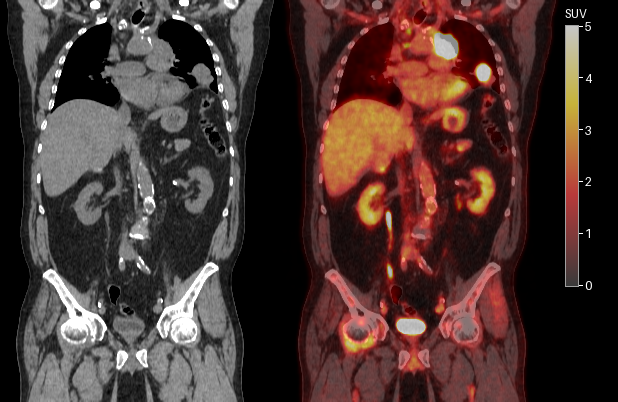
18F-FDG PET/CT, coronal reformat; CT on the left, PET fused with CT on the right.
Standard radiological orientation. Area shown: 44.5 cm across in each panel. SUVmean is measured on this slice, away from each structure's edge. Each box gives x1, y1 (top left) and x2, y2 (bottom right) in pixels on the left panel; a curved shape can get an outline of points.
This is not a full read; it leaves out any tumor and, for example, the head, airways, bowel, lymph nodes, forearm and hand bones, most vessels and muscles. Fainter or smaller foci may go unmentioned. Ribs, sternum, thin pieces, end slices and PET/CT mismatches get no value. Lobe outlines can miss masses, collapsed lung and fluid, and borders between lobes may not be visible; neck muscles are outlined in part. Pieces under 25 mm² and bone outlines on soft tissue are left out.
The plane lies in the middle of the trunk.
Anatomy and uptake:
Left adrenal: x1=160 y1=154 x2=177 y2=164
Bladder: x1=113 y1=316 x2=143 y2=336; peak above the display maximum of SUV 5
Left kidney: x1=185 y1=167 x2=213 y2=213; mean SUV 3.2
Right kidney: x1=74 y1=181 x2=102 y2=224; mean SUV 3.3
Liver: x1=39 y1=98 x2=133 y2=196 and x1=149 y1=109 x2=164 y2=118; mean SUV 2.6
Lower lobe of the right lung: x1=53 y1=83 x2=118 y2=108; mean SUV 0.7
Middle lobe of the right lung: x1=58 y1=68 x2=111 y2=85; mean SUV 0.9
Upper lobe of the left lung: x1=159 y1=19 x2=217 y2=92; mean SUV 0.9 away from the focus
Upper lobe of the right lung: x1=63 y1=23 x2=111 y2=69; mean SUV 0.8
Pancreas: x1=174 y1=139 x2=189 y2=152; mean SUV 2.1
Stomach with its contents: x1=160 y1=107 x2=187 y2=132; mean SUV 2.5; in or next to it: SUV up to 4.4 here
Heart muscle: x1=157 y1=79 x2=184 y2=106; mean SUV 2.9
Left atrium: x1=118 y1=77 x2=160 y2=106; mean SUV 2.4
Left ventricle: x1=159 y1=91 x2=162 y2=97
Aorta: x1=136 y1=162 x2=153 y2=210 and x1=127 y1=35 x2=151 y2=53 and x1=143 y1=219 x2=146 y2=222 and x1=159 y1=44 x2=163 y2=46; mean SUV 2.1
Left iliac artery: x1=136 y1=256 x2=148 y2=273 and x1=157 y1=298 x2=161 y2=303
Right iliac artery: x1=118 y1=258 x2=123 y2=269 and x1=98 y1=298 x2=102 y2=306
Left common iliac vein: x1=124 y1=248 x2=134 y2=259
Left external iliac vein: x1=153 y1=304 x2=161 y2=313
Right common iliac vein: x1=118 y1=246 x2=125 y2=257
Right external iliac vein: x1=98 y1=305 x2=104 y2=313
IVC: x1=116 y1=104 x2=129 y2=131 and x1=112 y1=139 x2=121 y2=153 and x1=115 y1=170 x2=119 y2=183; mean SUV 2.1
Portal or splenic vein: x1=167 y1=144 x2=170 y2=148
Pulmonary artery: x1=112 y1=61 x2=143 y2=74 and x1=145 y1=54 x2=162 y2=69; mean SUV 2.2
Left gluteus medius: x1=209 y1=277 x2=223 y2=322; mean SUV 1.6
Right gluteus medius: x1=32 y1=291 x2=46 y2=326; mean SUV 0.7
Left gluteus minimus: x1=197 y1=281 x2=209 y2=326; mean SUV 1.0
Right gluteus minimus: x1=48 y1=284 x2=60 y2=322; mean SUV 0.8
Left iliopsoas muscle: x1=165 y1=267 x2=201 y2=304 and x1=192 y1=335 x2=202 y2=368; mean SUV 0.7
Right iliopsoas muscle: x1=64 y1=281 x2=95 y2=311 and x1=61 y1=351 x2=72 y2=375; mean SUV 0.7
Left iliac bone and acetabulum: outline 209,262 214,263 217,269 208,275 201,284 197,296 193,300 192,315 190,317 177,317 169,325 164,338 162,338 156,327 165,307 176,304 182,299 196,282 206,263; mean SUV 1.1
Left pubis: x1=136 y1=349 x2=147 y2=368; mean SUV 0.9
Right iliac bone and acetabulum: outline 50,269 55,272 70,296 84,311 97,314 103,321 106,331 101,340 92,340 87,329 69,320 66,305 63,303 58,291 43,276; mean SUV 1.2
Right pubis: x1=116 y1=349 x2=126 y2=369; mean SUV 1.0
Left clavicle: x1=179 y1=0 x2=187 y2=6
Right clavicle: x1=90 y1=0 x2=98 y2=10
Left femur: x1=170 y1=318 x2=196 y2=343; mean SUV 0.6
Right femur: x1=60 y1=319 x2=87 y2=345; mean SUV 0.8
Left humerus: x1=223 y1=0 x2=237 y2=8
Right humerus: x1=40 y1=0 x2=56 y2=8; mean SUV 0.5
Vertebra: x1=134 y1=233 x2=141 y2=238
Right ribs: x1=96 y1=18 x2=105 y2=24 and x1=78 y1=28 x2=84 y2=34 and x1=66 y1=42 x2=71 y2=48 and x1=59 y1=56 x2=64 y2=64 and x1=55 y1=70 x2=60 y2=78 and x1=52 y1=86 x2=55 y2=92 and x1=49 y1=100 x2=53 y2=110 and x1=41 y1=121 x2=45 y2=129 and x1=38 y1=144 x2=40 y2=152 and x1=37 y1=174 x2=39 y2=182 and x1=38 y1=205 x2=43 y2=213
Left ribs: x1=173 y1=12 x2=183 y2=20 and x1=194 y1=25 x2=201 y2=31 and x1=206 y1=40 x2=211 y2=45 and x1=213 y1=54 x2=217 y2=60 and x1=215 y1=68 x2=220 y2=74 and x1=218 y1=84 x2=222 y2=92 and x1=223 y1=100 x2=227 y2=110 and x1=226 y1=123 x2=230 y2=131 and x1=230 y1=147 x2=232 y2=155 and x1=230 y1=177 x2=231 y2=185 and x1=223 y1=209 x2=227 y2=215
On PET there is increased uptake at x1=194 y1=198 x2=197 y2=204, x1=198 y1=177 x2=200 y2=180 and x1=201 y1=188 x2=203 y2=194, in or next to the left kidney (highest among them: SUV up to 4.3 here). Increased uptake in or close to the right kidney lies at x1=86 y1=214 x2=90 y2=218 and x1=88 y1=190 x2=92 y2=194; highest among them: SUV up to 4.5 here.
Focal uptake in the chest, left of the midline, next to the upper lobe of the left lung and the pulmonary artery, at x1=151 y1=32 x2=175 y2=59: peak above the display maximum of SUV 5. There is a focus of increased uptake in the upper lobe of the left lung (peak above the display maximum of SUV 5), at x1=194 y1=63 x2=207 y2=80.
There is increased uptake outside the named organs at x1=105 y1=265 x2=109 y2=276 (peak above the display maximum of SUV 5). Uptake is also increased at x1=104 y1=212 x2=108 y2=229 and x1=64 y1=341 x2=71 y2=347 (highest among them: peak above the display maximum of SUV 5).